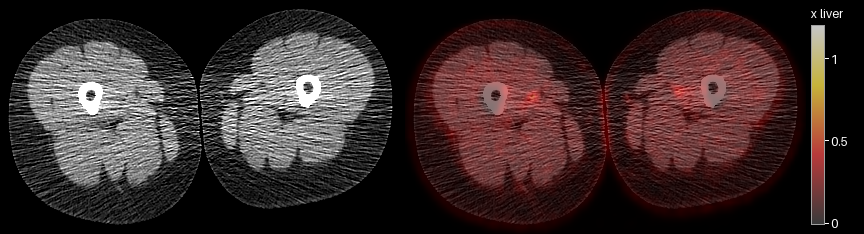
[18F]FDG PET/CT, transverse slice; CT on the left, PET fused with CT on the right.
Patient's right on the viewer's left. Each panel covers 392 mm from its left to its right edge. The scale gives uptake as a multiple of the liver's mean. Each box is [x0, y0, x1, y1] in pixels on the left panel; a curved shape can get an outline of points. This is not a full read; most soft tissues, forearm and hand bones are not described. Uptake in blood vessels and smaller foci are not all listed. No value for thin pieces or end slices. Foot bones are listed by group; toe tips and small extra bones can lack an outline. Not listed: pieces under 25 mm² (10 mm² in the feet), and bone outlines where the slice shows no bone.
Thighs.
The left femur is at [296, 74, 320, 107], mean uptake 0.1 times the liver's. Right femur, [78, 81, 102, 115], mean uptake 0.1 times the liver's.